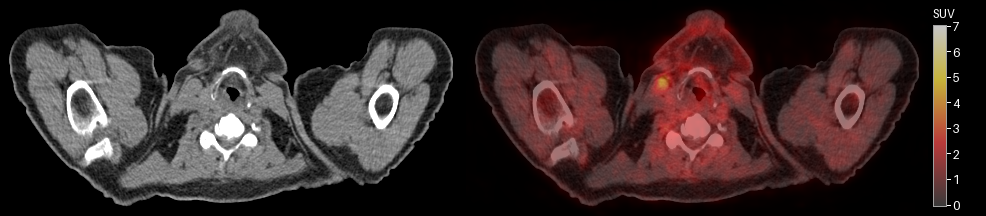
[18F]FDG PET/CT, axial view; CT on the left, PET fused with CT on the right.
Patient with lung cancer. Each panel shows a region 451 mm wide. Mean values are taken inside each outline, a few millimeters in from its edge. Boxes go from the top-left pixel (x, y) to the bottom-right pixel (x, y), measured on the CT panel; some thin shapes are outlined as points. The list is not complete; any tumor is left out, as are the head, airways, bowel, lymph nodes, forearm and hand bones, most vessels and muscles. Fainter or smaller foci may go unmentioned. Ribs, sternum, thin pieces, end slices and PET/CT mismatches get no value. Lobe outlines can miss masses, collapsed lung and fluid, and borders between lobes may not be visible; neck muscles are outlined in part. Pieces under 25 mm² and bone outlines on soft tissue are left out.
The slice passes through the middle of the neck.
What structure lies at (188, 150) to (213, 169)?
Right paraspinal muscles (part), mean SUV 1.5.
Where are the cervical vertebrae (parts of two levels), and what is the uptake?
At (219, 115) to (243, 136) and (251, 123) to (259, 131) and (200, 132) to (232, 159) and (242, 135) to (255, 143); mean SUV 1.9.
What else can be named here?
Left humerus: (369, 83) to (398, 128); mean SUV 1.0
Right scapula: (86, 139) to (110, 161); mean SUV 0.9
Left paraspinal muscles (part): (234, 150) to (256, 171); mean SUV 1.5
Right humerus: (67, 79) to (106, 134); mean SUV 1.2
Focal uptake in the middle of the neck, right of the midline, in front of the spine, at (190, 73) to (204, 90): SUV up to 4.3 here.